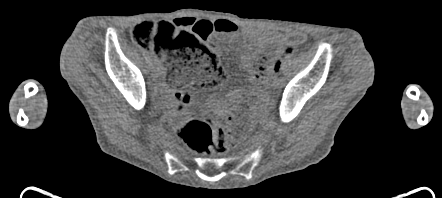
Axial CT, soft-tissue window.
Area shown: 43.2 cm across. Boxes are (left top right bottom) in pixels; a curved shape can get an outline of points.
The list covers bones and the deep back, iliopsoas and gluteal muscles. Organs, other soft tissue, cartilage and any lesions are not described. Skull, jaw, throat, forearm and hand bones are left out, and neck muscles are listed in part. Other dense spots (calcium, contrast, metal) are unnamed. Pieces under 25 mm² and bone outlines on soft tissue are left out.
Pelvic level.
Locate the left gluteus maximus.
Outline 325,122 329,122 329,129 309,152 274,166 264,174 256,171 262,161 309,135.
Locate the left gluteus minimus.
Outline 342,50 352,50 355,55 343,80 305,108 305,102 330,77 334,59.
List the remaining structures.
Right iliopsoas: (119 35 150 72)
Sacrum: (196 158 227 180) and (230 150 260 177) and (165 153 187 172)
Right gluteus maximus: outline 99,115 106,116 117,129 160,153 166,168 157,171 138,155 113,145 100,126
Left gluteus medius: outline 358,55 366,61 364,85 332,118 294,134 311,107 344,83 351,61
Left ilium: (281 42 332 121)
Right gluteus minimus: outline 90,35 98,38 104,71 123,96 123,101 107,91 91,71 85,52
Right gluteus medius: outline 73,39 81,41 84,68 119,111 133,122 133,129 119,125 109,112 91,103 68,77 65,53 68,42
Right ilium: (105 29 144 109)
Left iliopsoas: (281 44 317 77) and (325 36 333 40)